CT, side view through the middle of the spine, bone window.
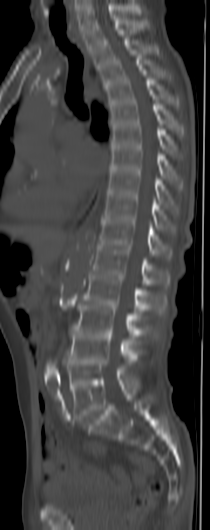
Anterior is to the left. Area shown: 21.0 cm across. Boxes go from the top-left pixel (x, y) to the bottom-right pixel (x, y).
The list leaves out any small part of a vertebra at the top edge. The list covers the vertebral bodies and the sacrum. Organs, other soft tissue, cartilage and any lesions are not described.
C7: (75, 0) to (91, 9) (only partly shown). The T1 vertebra is at (77, 10) to (95, 29). The T2 vertebra is at (86, 30) to (105, 45). T3: (93, 48) to (113, 65). T4: (102, 63) to (123, 84). T5 at (107, 85) to (133, 104). The T6 vertebra is at (110, 100) to (139, 124). The T7 vertebra is at (113, 125) to (141, 144). T8 at (111, 145) to (142, 169). T9: (108, 170) to (140, 194). The T10 vertebra is at (104, 195) to (137, 219). T11 at (101, 220) to (134, 244). T12: (95, 250) to (128, 275). L1: (87, 280) to (120, 304). L2 at (77, 310) to (113, 334). L3 at (70, 335) to (109, 359). L4: (67, 360) to (102, 384). The L5 vertebra is at (73, 385) to (105, 415). Sacrum and coccyx: (88, 400) to (180, 504).